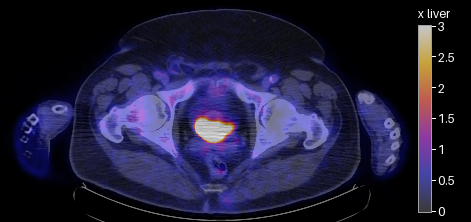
18F-FDG PET/CT, axial view; PET fused with CT.
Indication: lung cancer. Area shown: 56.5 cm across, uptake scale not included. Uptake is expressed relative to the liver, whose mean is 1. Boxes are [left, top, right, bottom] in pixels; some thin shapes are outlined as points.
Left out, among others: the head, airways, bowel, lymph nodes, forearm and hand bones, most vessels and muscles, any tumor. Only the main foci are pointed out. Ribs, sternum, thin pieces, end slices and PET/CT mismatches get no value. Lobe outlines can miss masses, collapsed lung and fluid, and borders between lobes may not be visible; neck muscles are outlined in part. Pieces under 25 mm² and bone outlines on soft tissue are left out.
Pelvic level.
Urinary bladder, [190, 120, 201, 134] and [210, 90, 219, 99], peak above 3 times the liver's mean, the top of the scale. Left femoral artery: [269, 75, 278, 82]. Right femoral artery: [153, 72, 160, 79]. Left femoral vein at [261, 78, 270, 88]. The right femoral vein is at [161, 74, 168, 83]. Left gluteus maximus [228, 152, 322, 200]: mean uptake 0.3 times the liver's. Right gluteus maximus [104, 145, 195, 198]: mean uptake 0.3 times the liver's. Left iliopsoas [281, 78, 304, 107]: mean uptake 0.3 times the liver's. Right iliopsoas, [130, 73, 151, 89], mean uptake 0.4 times the liver's. Left hip bone around the acetabulum outline 239,84 251,91 274,95 273,100 263,106 259,113 268,128 287,136 255,157 252,157 257,137 255,110 251,103 239,96: mean uptake 0.6 times the liver's. The right hip bone around the acetabulum is at outline 190,81 192,82 190,95 178,102 173,111 171,139 176,152 173,156 141,133 145,129 159,126 169,112 169,106 158,96 157,92 176,90, mean uptake 0.7 times the liver's. Coccyx or lowest sacrum at [204, 184, 224, 191]. Left femur [262, 98, 327, 148]: mean uptake 0.4 times the liver's. Right femur [100, 95, 167, 142]: mean uptake 0.6 times the liver's.
On PET there is increased uptake at [194, 117, 233, 142], in or next to the urinary bladder (peak above 3 times the liver's mean, the top of the scale).